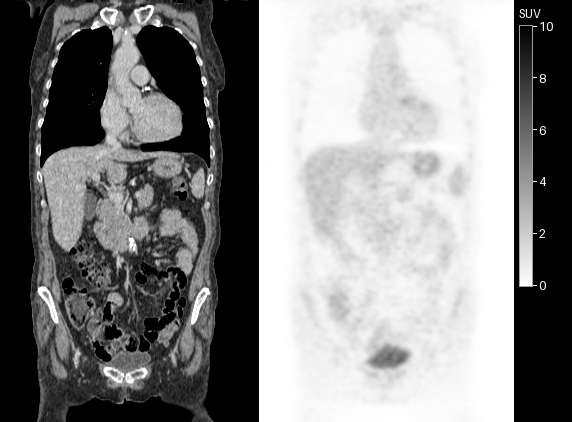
PET/CT with FDG, coronal view; left: CT; right: PET, darker meaning more uptake.
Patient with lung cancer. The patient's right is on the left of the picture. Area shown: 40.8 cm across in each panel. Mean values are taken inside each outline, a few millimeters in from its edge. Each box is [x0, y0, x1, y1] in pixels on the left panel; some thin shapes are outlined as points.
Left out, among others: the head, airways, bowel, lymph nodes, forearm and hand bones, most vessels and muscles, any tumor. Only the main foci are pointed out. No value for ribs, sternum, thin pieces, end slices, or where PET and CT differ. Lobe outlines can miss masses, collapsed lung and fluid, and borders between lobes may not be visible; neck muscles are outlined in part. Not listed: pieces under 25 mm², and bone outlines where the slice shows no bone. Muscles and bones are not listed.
The plane lies in the middle of the trunk.
Urinary bladder [111, 351, 149, 370]: peak SUV 6.1 in this picture. Gallbladder [84, 193, 95, 218]: SUVmean 1.3, below the liver. The liver is at outline 96,144 110,146 116,150 122,148 123,150 162,153 155,157 123,160 126,175 120,181 108,181 105,172 94,172 86,177 85,196 83,197 83,220 80,233 74,245 65,250 55,241 53,229 51,228 51,210 46,200 46,189 42,173 43,165 46,158 58,150 64,150 70,146 95,146, SUVmean 2.0. The left lower lobe is at outline 202,116 204,116 208,126 209,164 205,158 195,151 142,149 142,144 171,143 175,141 182,136 182,133 187,133 193,128 194,124, SUVmean 0.2, well below the liver. The right lower lobe is at [40, 118, 103, 164], SUVmean 0.2, well below the liver. Right middle lobe, [45, 84, 105, 128], SUVmean 0.2, well below the liver. Left upper lobe [137, 26, 204, 132]: SUVmean 0.2, well below the liver. Right upper lobe, [51, 26, 111, 85], SUVmean 0.2, well below the liver. Pancreas, [100, 197, 123, 237] and [137, 184, 153, 205], SUVmean 1.5, below the liver. Spleen [191, 167, 204, 198]: SUVmean 2.0, similar to the liver. Stomach, [152, 152, 181, 177], SUVmean 2.6, above the liver. Myocardium, outline 149,94 163,94 178,105 183,122 183,130 179,138 171,142 141,142 133,134 133,116 139,130 153,139 169,137 177,130 177,116 172,107 160,98 145,100 144,98, SUVmean 1.1, below the liver. The right atrium is at [98, 90, 129, 136], SUVmean 1.4, below the liver. Left ventricle [131, 99, 176, 138]: SUVmean 1.5, below the liver. Aorta, [112, 43, 139, 106] and [128, 236, 135, 252], SUVmean 1.4, below the liver. The left external iliac or femoral artery is at [170, 349, 176, 365]. Right external iliac or femoral artery at [74, 347, 78, 367]. Right femoral vein: [83, 356, 85, 363]. Inferior vena cava at [105, 133, 121, 149]. The portal and splenic vein is at [106, 188, 122, 202] and [91, 173, 99, 183] and [135, 191, 140, 196], SUVmean 1.4, below the liver. Pulmonary artery, [130, 66, 148, 83], SUVmean 1.6, below the liver.